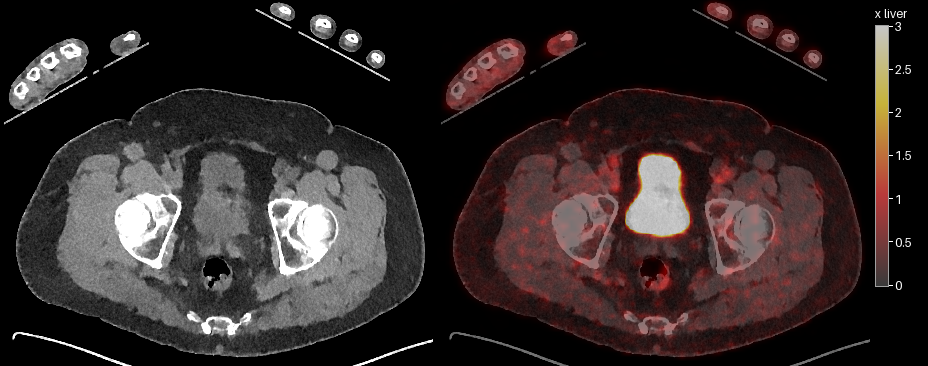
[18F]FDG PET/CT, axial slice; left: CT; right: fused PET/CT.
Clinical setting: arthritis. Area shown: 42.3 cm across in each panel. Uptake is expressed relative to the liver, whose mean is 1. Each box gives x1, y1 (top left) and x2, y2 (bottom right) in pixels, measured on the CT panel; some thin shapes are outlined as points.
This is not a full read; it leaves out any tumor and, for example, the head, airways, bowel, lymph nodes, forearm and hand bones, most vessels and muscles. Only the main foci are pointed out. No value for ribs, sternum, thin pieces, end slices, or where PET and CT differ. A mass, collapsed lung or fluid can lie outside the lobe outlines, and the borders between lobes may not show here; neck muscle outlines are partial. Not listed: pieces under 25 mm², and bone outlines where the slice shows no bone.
Pelvis.
On this slice:
- Bladder: x1=193 y1=155 x2=248 y2=239; peak above the display maximum of 3 x liver
- Left external iliac or femoral artery: x1=285 y1=168 x2=298 y2=180
- Right external iliac or femoral artery: x1=162 y1=164 x2=170 y2=174
- Left external iliac or femoral vein: x1=275 y1=179 x2=286 y2=192
- Right external iliac or femoral vein: x1=168 y1=170 x2=181 y2=187
- Left gluteus maximus: outline 376,250 383,256 383,271 377,283 357,303 337,314 306,323 270,331 256,326 255,319 268,305 302,290 355,275; about 0.3 x liver
- Right gluteus maximus: outline 67,236 85,258 130,273 174,302 183,312 186,326 173,326 148,317 73,280 61,260 62,245; about 0.3 x liver
- Left gluteus medius: x1=338 y1=204 x2=378 y2=274; about 0.3 x liver
- Right gluteus medius: x1=65 y1=176 x2=103 y2=257; about 0.3 x liver
- Left gluteus minimus: outline 350,191 357,199 357,235 340,258 327,264 347,229 350,215 347,195; about 0.3 x liver
- Right gluteus minimus: outline 101,204 106,205 110,229 124,252 114,249 99,230 96,213; about 0.4 x liver
- Left iliopsoas muscle: x1=290 y1=171 x2=327 y2=198; about 0.3 x liver
- Right iliopsoas muscle: x1=130 y1=159 x2=167 y2=190; about 0.4 x liver
- Left pelvic bone around the acetabulum: x1=268 y1=198 x2=328 y2=274; about 0.3 x liver
- Right iliac bone and acetabulum: x1=120 y1=194 x2=181 y2=268; about 0.3 x liver
- Sacrum: x1=188 y1=312 x2=250 y2=334; about 0.3 x liver
- Left femur: x1=297 y1=203 x2=337 y2=248; about 0.2 x liver
- Right femur: x1=114 y1=198 x2=150 y2=236; about 0.1 x liver